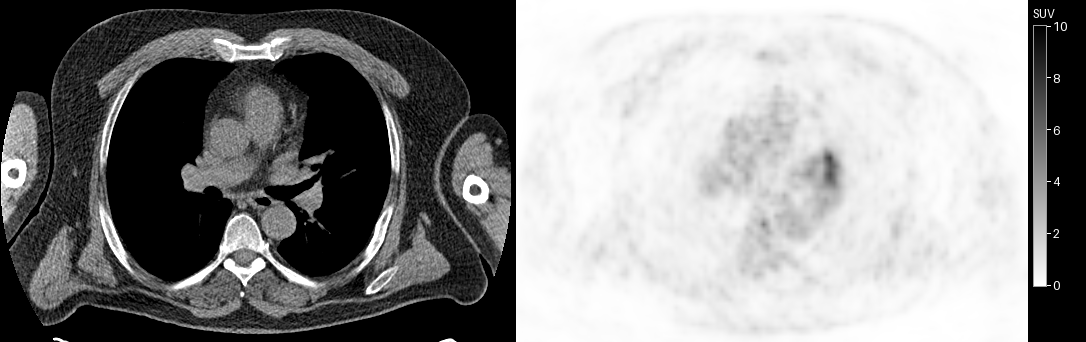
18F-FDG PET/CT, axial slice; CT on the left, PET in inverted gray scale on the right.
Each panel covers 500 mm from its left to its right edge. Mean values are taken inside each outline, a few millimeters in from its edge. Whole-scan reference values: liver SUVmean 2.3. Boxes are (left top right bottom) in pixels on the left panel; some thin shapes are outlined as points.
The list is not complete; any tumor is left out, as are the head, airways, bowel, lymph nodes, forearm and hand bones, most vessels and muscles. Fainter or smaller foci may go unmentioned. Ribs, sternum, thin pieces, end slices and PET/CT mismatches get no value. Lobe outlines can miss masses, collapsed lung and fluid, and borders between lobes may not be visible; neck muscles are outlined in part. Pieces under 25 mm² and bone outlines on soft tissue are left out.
The slice passes through the chest.
| Structure | Location | Uptake |
|---|---|---|
| left lower lobe | (278 202 382 274) | SUVmean 0.7, well below the liver |
| right lower lobe | (129 196 231 279) | SUVmean 0.7, well below the liver |
| left upper lobe | (275 54 389 204) | SUVmean 0.5, well below the liver |
| right upper lobe | (107 59 231 247) | SUVmean 0.5, well below the liver |
| right ventricle | (231 83 282 121) | SUVmean 1.6, below the liver |
| aorta | (211 119 250 155) and (261 205 296 239) | SUVmean 2.2, similar to the liver |
| pulmonary artery | (192 157 254 185) and (248 117 279 145) and (308 191 322 208) | SUVmean 2.3, similar to the liver |
| left deep back muscles | (251 273 300 304) | SUVmean 0.7 |
| right deep back muscles | (194 273 237 304) | SUVmean 0.9 |
| left humerus | (463 175 488 203) | SUVmean 1.0 |
| right humerus | (1 159 26 187) | SUVmean 0.7 |
| left scapula | (367 268 395 293) | - |
| sternum | (231 44 271 60) | - |
| vertebrae (parts of two levels) | (224 214 262 251) and (226 259 233 264) and (252 259 262 265) and outline 263,262 263,267 255,272 245,284 236,273 224,267 224,263 228,263 237,268 248,269 | SUVmean 2.2 |
| right ribs | outline 131,80 114,120 105,162 101,167 104,126 115,100 and outline 101,209 113,225 131,272 118,259 107,241 101,222 and outline 221,247 225,251 225,256 212,270 198,281 177,288 173,287 213,263 217,259 | - |
| left ribs | (385 106 399 171) and outline 389,208 390,218 385,226 384,238 373,256 357,272 358,266 365,261 366,249 374,238 375,226 and outline 266,244 269,253 277,262 310,280 313,284 308,285 291,280 284,275 263,255 262,251 | - |
A focus of increased uptake lies in the chest, left of the midline, next to the left upper lobe, at (287 149 323 189); peak SUV 7.3 in this picture.